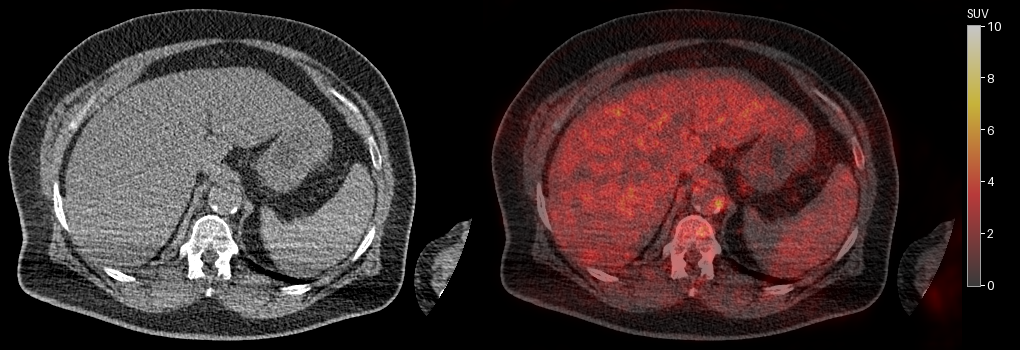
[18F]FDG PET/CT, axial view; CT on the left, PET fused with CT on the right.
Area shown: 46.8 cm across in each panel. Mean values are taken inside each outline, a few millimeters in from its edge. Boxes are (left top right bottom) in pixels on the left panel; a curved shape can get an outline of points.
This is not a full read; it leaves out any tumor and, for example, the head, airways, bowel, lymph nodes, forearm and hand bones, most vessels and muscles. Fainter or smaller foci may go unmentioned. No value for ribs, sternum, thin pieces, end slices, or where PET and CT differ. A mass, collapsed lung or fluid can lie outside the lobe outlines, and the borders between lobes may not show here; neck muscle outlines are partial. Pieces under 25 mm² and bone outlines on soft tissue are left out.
The slice passes through the abdomen.
| Structure | Location | Uptake |
|---|---|---|
| liver | (65 67 324 266) | SUVmean about 2.6 |
| left lower lobe | (256 266 301 282) | - |
| spleen | (259 164 374 277) | SUVmean about 1.7 |
| stomach | (253 121 331 193) | SUVmean about 1.5 |
| aorta | (208 181 241 214) | SUVmean about 2.5 |
| inferior vena cava | (196 161 204 169) | - |
| portal and splenic vein | (201 117 204 129) | - |
| left deep back muscles | (218 275 281 314) | SUVmean about 1.1 |
| right deep back muscles | (128 271 201 308) | SUVmean about 1.2 |
| vertebrae (parts of two levels) | (187 215 237 279) and (196 269 204 277) and (218 269 226 274) and (207 287 210 296) | SUVmean about 2.9 |
| right ribs | (54 186 69 231) and (180 247 184 256) and (107 269 133 280) | - |
| left ribs | (370 143 380 168) and (353 230 374 260) and (282 286 309 293) | - |